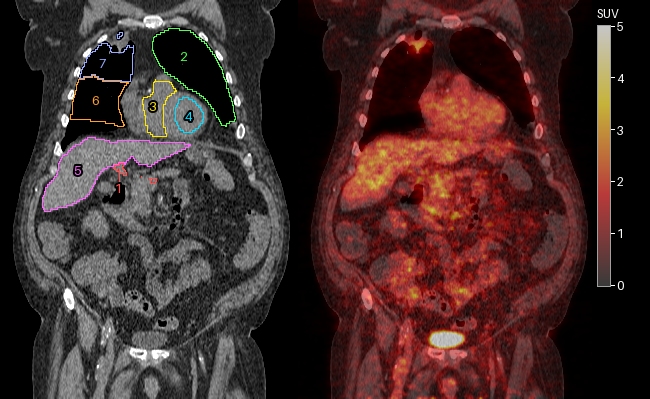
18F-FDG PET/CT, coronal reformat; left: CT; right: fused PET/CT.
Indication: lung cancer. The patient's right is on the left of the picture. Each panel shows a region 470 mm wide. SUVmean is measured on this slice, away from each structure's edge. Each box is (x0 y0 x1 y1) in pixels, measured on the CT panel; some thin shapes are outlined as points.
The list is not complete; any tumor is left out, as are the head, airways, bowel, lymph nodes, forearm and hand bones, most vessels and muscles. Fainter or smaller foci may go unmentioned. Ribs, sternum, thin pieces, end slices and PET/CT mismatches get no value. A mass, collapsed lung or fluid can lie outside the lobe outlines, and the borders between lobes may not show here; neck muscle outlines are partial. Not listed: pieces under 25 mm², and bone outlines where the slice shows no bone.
The plane lies in the middle of the trunk.
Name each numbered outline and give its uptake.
1: portal and splenic vein
2: left upper lobe, SUVmean 0.3, well below the liver
3: right ventricle, SUVmean 2.1, similar to the liver
4: left ventricle, SUVmean 2.1, similar to the liver
5: liver, SUVmean 2.2
6: right middle lobe, SUVmean 0.4, well below the liver
7: right upper lobe, SUVmean 0.4, well below the liver
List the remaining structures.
Urinary bladder: (132 332 166 347); peak above SUV 5, the top of the scale
Right kidney: (82 210 108 237)
Right lower lobe: outline 70,120 104,122 105,124 113,124 116,128 113,130 81,132 62,149 62,140 66,136; SUVmean 0.2, well below the liver
Pancreas: outline 169,167 170,169 179,169 179,173 176,177 166,177 165,175 163,177 161,175 149,177 149,213 138,214 129,203 131,182 145,174 151,174 154,170 168,169; SUVmean 2.1, similar to the liver
Stomach: (185 144 212 164); SUVmean 1.5, below the liver
Myocardium: (164 92 209 138); SUVmean 1.8, below the liver
Right atrium: (119 81 146 134); SUVmean 1.7, below the liver
Right external iliac or femoral artery: (100 317 111 344)
Right external iliac or femoral vein: (105 328 115 361); SUVmean 1.6, below the liver
Pulmonary artery: (156 73 169 80)
Right iliopsoas: (77 309 97 349); SUVmean 1.0
Left pubic bone near the pubic tubercle: (152 348 168 361)
Right pubic bone near the pubic tubercle: (129 347 146 361); SUVmean 1.6
Right ilium: (63 288 73 308); SUVmean 1.5
Sternum: (143 15 161 27)
Right ribs: (98 36 105 42) and (83 49 90 57) and (74 67 79 76) and (68 90 73 98) and (61 114 67 126) and (54 142 61 154)
Left ribs: (199 32 207 40) and (215 51 222 61) and (226 73 230 83) and (234 96 239 106) and (237 124 243 138)
Focal uptake in the chest, right of the midline, at (119 43 122 46): peak SUV 3.2 in this picture.